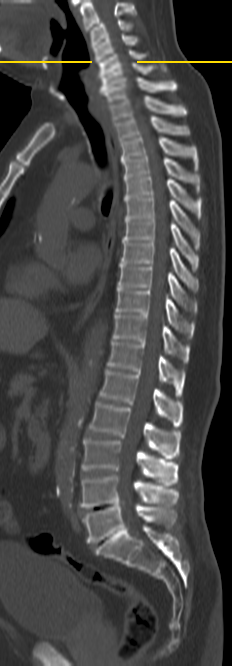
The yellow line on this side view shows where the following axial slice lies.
The slice is at C5.
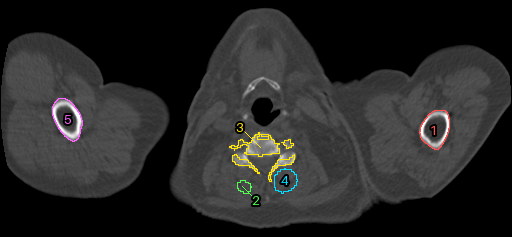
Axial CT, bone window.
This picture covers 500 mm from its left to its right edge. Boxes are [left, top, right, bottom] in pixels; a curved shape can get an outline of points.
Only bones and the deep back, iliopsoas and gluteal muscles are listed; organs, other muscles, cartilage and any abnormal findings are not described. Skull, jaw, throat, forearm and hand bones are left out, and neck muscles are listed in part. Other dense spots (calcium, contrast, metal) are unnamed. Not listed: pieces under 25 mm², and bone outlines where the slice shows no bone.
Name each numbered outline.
1: left humerus
2: right deep back muscles (part)
3: C5 vertebra
4: left deep back muscles (part)
5: right humerus
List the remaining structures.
Part of C6: [280, 151, 294, 158] and [237, 152, 247, 158]